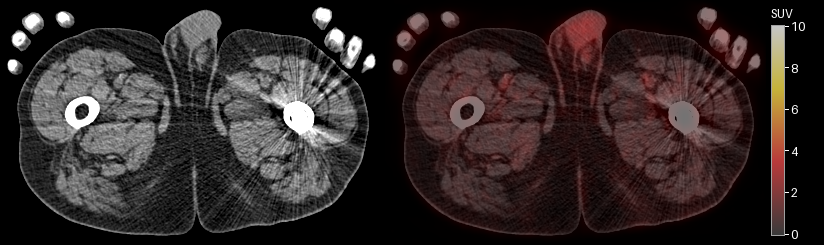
PET/CT with FDG, axial slice; CT on the left, PET fused with CT on the right.
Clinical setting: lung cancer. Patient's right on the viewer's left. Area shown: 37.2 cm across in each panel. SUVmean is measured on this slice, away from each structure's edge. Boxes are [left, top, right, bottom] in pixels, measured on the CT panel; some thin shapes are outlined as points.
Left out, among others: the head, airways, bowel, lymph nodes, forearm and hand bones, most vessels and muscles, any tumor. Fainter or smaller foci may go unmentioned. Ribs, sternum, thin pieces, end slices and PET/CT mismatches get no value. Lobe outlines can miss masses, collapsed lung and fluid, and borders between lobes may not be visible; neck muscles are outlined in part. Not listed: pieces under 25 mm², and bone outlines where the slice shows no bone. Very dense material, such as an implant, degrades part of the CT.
Level of the upper thighs, below the pelvic bones.
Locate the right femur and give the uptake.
At [65, 96, 99, 128]; SUVmean 0.6.
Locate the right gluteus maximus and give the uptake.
At [57, 159, 117, 206]; SUVmean 0.6.
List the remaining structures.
Left femur: [284, 100, 313, 134]; SUVmean 0.3
Left gluteus maximus: [277, 159, 320, 198]; SUVmean 0.7